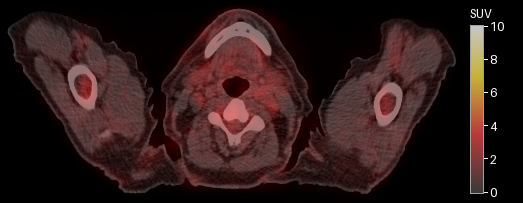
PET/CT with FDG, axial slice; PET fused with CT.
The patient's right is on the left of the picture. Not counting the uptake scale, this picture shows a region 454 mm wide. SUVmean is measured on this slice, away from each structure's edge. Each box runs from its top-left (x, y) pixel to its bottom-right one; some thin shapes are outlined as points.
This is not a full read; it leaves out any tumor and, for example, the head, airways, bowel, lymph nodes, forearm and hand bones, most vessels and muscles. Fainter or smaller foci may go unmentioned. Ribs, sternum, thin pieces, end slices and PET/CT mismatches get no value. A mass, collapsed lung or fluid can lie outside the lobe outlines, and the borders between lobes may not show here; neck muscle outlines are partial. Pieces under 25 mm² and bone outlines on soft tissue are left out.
Level of the middle cervical spine.
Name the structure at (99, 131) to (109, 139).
Right scapula.
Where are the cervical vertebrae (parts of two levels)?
At (224, 99) to (245, 120) and (241, 113) to (247, 120) and outline (209, 115) (219, 116) (223, 126) (232, 135) (237, 135) (248, 126) (256, 126) (259, 129) (244, 131) (239, 136) (236, 145) (231, 145) (228, 133) (216, 123) (212, 123) (209, 120) and (249, 116) to (263, 129).
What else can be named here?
Left humerus: (374, 82) to (401, 126); SUVmean 1.8
Right humerus: (68, 64) to (97, 110); SUVmean 1.9